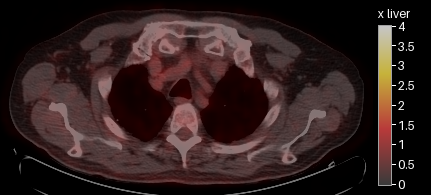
PET/CT with FDG, axial view; PET fused with CT.
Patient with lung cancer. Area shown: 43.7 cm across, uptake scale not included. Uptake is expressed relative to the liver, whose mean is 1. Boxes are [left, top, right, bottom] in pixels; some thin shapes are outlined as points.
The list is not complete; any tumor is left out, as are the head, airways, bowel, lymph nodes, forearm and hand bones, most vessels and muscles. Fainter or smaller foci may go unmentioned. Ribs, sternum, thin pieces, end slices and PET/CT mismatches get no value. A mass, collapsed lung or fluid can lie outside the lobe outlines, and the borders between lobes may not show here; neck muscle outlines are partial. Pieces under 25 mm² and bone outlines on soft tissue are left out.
Chest.
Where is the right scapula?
Outline 51,103 65,105 69,123 77,131 86,136 117,141 120,148 99,139 83,139 79,145 81,153 77,156 69,154 68,151 74,144 73,138 62,115 49,108.
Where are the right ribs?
At [126, 42, 150, 65] and [99, 77, 110, 98] and [106, 118, 124, 138] and [146, 145, 154, 150].
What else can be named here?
Left deep back muscles: [188, 145, 213, 165]; mean uptake 0.3 times the liver's
Vertebra: [170, 107, 197, 133] and outline 169,136 173,136 182,142 193,137 200,139 186,150 184,166 180,151 167,140; mean uptake 0.6 times the liver's
Right deep back muscles: [153, 144, 179, 163]; mean uptake 0.3 times the liver's
Left scapula: outline 314,109 323,111 324,116 313,118 307,130 292,143 290,151 295,158 292,162 285,162 283,153 277,148 262,150 249,158 250,153 269,144 282,145 299,135
Left ribs: [232, 35, 252, 76] and [264, 81, 276, 97] and [264, 106, 278, 125] and [212, 141, 256, 153]
Right clavicle: [158, 37, 177, 53]
Right upper lobe: [109, 64, 171, 140]; mean uptake 0.2 times the liver's
Sternum: [163, 21, 218, 38]
Left clavicle: [204, 39, 224, 55]; mean uptake 0.4 times the liver's
Left upper lobe: [201, 67, 267, 141]; mean uptake 0.3 times the liver's